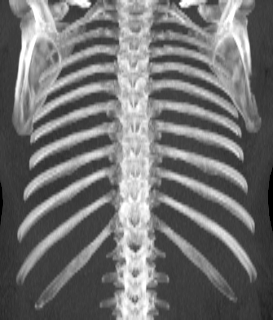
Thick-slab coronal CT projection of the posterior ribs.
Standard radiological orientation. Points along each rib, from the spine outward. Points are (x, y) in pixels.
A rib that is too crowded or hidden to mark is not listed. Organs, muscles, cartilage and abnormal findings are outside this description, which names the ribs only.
Right 1st rib: (107, 6) (87, 13)
Left 1st rib: (165, 8) (186, 16)
Right 2nd rib: (106, 15) (86, 23)
Left 2nd rib: (164, 18)
Right 3rd rib: (105, 32) (84, 36)
Left 3rd rib: (164, 35) (184, 38)
Right 4th rib: (105, 49) (83, 54)
Left 4th rib: (163, 50) (183, 52) (204, 61)
Right 5th rib: (104, 66) (83, 72) (62, 82)
Left 5th rib: (162, 66) (183, 68) (204, 75)
Right 6th rib: (104, 85) (83, 90) (62, 99)
Left 6th rib: (162, 83) (183, 86) (204, 94)
Right 7th rib: (104, 106) (84, 112) (63, 121)
Left 7th rib: (162, 105) (184, 108) (204, 114)
Right 8th rib: (105, 128) (85, 135) (64, 143)
Left 8th rib: (164, 126) (185, 130) (206, 137)
Right 9th rib: (106, 150) (85, 158) (64, 169)
Left 9th rib: (164, 150) (185, 156) (206, 165)
Right 10th rib: (106, 171) (84, 183) (63, 195)
Left 10th rib: (164, 173) (185, 180) (205, 190)
Right 11th rib: (105, 199) (84, 211) (63, 228)
Left 11th rib: (163, 198) (184, 209) (205, 222)
Right 12th rib: (105, 232) (85, 255) (64, 275)
Left 12th rib: (163, 227) (185, 246) (206, 266)